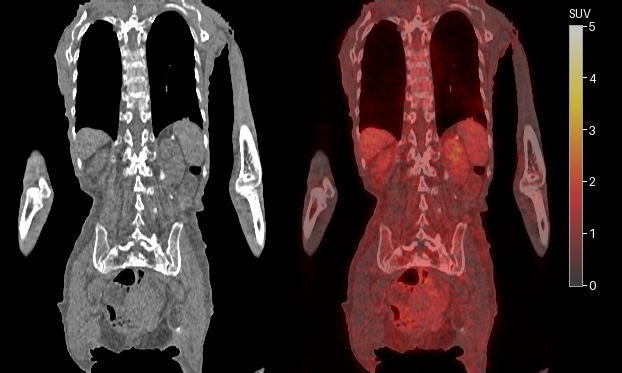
[18F]FDG PET/CT, coronal reformat; CT on the left, PET fused with CT on the right.
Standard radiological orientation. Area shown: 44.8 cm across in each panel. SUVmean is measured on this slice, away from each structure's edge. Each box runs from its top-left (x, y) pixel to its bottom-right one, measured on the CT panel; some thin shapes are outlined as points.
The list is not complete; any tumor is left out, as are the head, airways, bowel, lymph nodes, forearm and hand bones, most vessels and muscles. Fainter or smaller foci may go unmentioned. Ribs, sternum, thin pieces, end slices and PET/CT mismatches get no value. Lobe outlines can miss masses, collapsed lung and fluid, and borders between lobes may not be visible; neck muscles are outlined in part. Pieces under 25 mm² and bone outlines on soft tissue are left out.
The plane lies in the back part of the trunk.
The left kidney is at (161, 139) to (183, 171), SUVmean 2.0. The right kidney is at (94, 157) to (101, 166). Liver (78, 127) to (108, 158): SUVmean 1.8. The left lower lobe is at (146, 17) to (201, 136), SUVmean 0.5. Right lower lobe (76, 32) to (120, 138): SUVmean 0.5. Left upper lobe at outline (164, 13) (176, 13) (185, 22) (192, 37) (192, 42) (182, 27) (173, 21) (161, 18) (160, 15). Right upper lobe, (81, 22) to (110, 44), SUVmean 0.4. The spleen is at (174, 120) to (204, 164), SUVmean 1.6. Left deep back muscles (144, 178) to (173, 231) and (137, 0) to (150, 20) and (144, 229) to (149, 231): SUVmean 1.0. The right deep back muscles are at (100, 167) to (133, 243) and (114, 4) to (130, 20), SUVmean 0.9. The left gluteus maximus is at (175, 259) to (207, 353), SUVmean 0.8. Right gluteus maximus (64, 246) to (99, 351): SUVmean 0.8. Left gluteus medius (180, 231) to (192, 271): SUVmean 0.7. Left ilium, (166, 223) to (181, 275), SUVmean 1.2. Right ilium, (93, 225) to (108, 271), SUVmean 1.1. Sacrum (102, 242) to (168, 275) and (119, 242) to (133, 250): SUVmean 1.4. Left humerus (235, 124) to (260, 192): SUVmean 0.7. Right humerus, (36, 178) to (49, 203), SUVmean 0.6. The left scapula is at outline (177, 0) (184, 0) (185, 4) (196, 7) (200, 15) (198, 25) (206, 32) (206, 40) (201, 40) (201, 30) (199, 27) (197, 29) (197, 11) (194, 8) (186, 8) (183, 6) (181, 1). Right scapula at outline (84, 11) (84, 20) (81, 21) (79, 25) (76, 25) (72, 32) (72, 42) (70, 45) (72, 59) (71, 61) (67, 61) (65, 52) (72, 42) (69, 40) (72, 38) (72, 30) (75, 24) (80, 20). Vertebrae (parts of 15 levels), (132, 6) to (135, 12) and (130, 15) to (136, 21) and (114, 19) to (149, 31) and (122, 32) to (127, 42) and (137, 32) to (141, 42) and (123, 51) to (143, 65) and (125, 64) to (145, 80) and (127, 79) to (146, 95) and (127, 96) to (146, 108) and (125, 111) to (130, 121) and (141, 111) to (146, 121) and (123, 129) to (131, 145) and (142, 129) to (147, 143) and (128, 146) to (156, 175) and (123, 148) to (129, 160) and (146, 167) to (151, 175) and (123, 169) to (127, 175) and (160, 171) to (163, 177) and (134, 176) to (145, 190) and (149, 187) to (153, 192) and (135, 195) to (143, 209) and (154, 208) to (156, 211) and (133, 214) to (143, 226) and (132, 229) to (146, 239) and (148, 236) to (153, 245), SUVmean 1.3. Right ribs: (100, 17) to (115, 23) and (78, 22) to (92, 38) and (117, 32) to (121, 38) and (120, 45) to (123, 55) and (74, 49) to (78, 63) and (74, 69) to (77, 81) and (73, 88) to (75, 98) and (122, 92) to (125, 100) and (71, 107) to (74, 113) and (119, 112) to (123, 119) and (72, 126) to (75, 138) and (114, 137) to (120, 143) and (78, 157) to (80, 166). The left ribs are at (167, 6) to (181, 10) and (149, 15) to (153, 21) and (190, 28) to (196, 42) and (142, 32) to (146, 40) and (142, 47) to (143, 51) and (193, 49) to (198, 63) and (194, 67) to (197, 81) and (195, 88) to (200, 100) and (201, 109) to (204, 119) and (148, 112) to (150, 117) and (149, 133) to (153, 140) and (204, 135) to (207, 145) and (203, 167) to (204, 175).